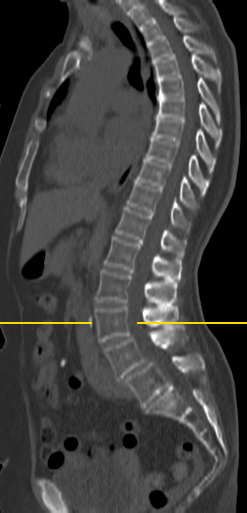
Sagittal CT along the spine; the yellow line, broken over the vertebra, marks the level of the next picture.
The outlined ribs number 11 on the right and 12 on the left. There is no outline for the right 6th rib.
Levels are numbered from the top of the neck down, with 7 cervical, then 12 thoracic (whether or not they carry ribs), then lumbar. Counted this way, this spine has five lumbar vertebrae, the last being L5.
The line crosses the L3 vertebral body.
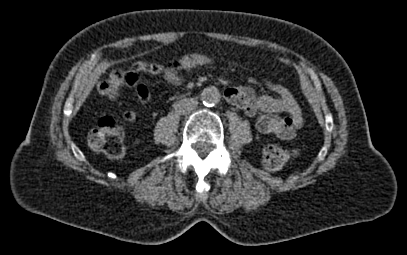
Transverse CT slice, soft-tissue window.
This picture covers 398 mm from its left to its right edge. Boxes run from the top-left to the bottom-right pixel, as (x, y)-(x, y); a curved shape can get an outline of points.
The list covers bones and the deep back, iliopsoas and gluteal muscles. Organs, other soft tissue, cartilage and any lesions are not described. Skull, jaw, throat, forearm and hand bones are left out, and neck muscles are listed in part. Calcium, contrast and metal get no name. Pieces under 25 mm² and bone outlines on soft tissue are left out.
| Structure | Location |
|---|---|
| L3 vertebra | outline (203, 109) (219, 117) (225, 150) (216, 142) (202, 139) (189, 143) (189, 148) (201, 160) (217, 149) (222, 159) (219, 168) (210, 167) (202, 177) (205, 190) (197, 190) (200, 176) (192, 164) (184, 168) (183, 153) (163, 159) (180, 150) (187, 120) |
| part of L4 | (218, 149)-(229, 173) |
| left 10th rib | (326, 116)-(333, 130) |
| left 11th rib | (320, 148)-(325, 156) |
| right 11th rib | (72, 143)-(83, 158) |
| left deep back muscles | (209, 168)-(266, 212) |
| right deep back muscles | (135, 165)-(194, 210) |
| left psoas | (227, 113)-(249, 148) |
| right psoas | (155, 113)-(179, 145) |